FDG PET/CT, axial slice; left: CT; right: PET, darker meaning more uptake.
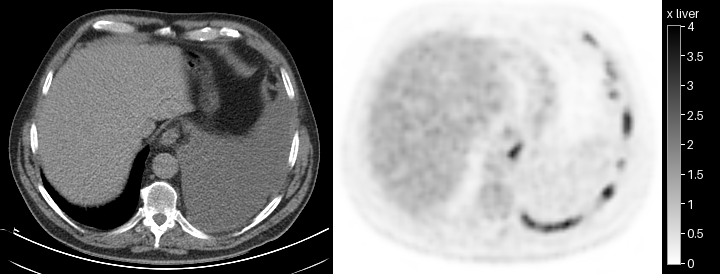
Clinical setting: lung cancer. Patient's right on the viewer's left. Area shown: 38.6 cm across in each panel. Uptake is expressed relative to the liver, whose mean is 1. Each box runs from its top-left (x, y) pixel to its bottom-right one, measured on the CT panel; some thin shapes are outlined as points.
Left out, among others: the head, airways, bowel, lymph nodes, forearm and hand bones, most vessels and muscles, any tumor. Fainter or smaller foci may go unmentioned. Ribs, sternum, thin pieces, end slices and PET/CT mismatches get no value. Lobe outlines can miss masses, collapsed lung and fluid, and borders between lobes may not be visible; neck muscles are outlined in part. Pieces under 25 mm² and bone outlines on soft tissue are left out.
Lower chest and upper abdomen.
[{"structure": "liver", "location": "(38, 39) to (192, 204)", "uptake": "here 1.0 times the whole liver's mean"}, {"structure": "lower lobe of the right lung", "location": "outline (145, 148) (148, 150) (139, 178) (137, 202) (130, 216) (111, 229) (99, 229) (76, 221) (63, 211) (45, 188) (43, 180) (67, 204) (76, 208) (98, 208) (110, 204) (124, 194) (135, 160)", "uptake": "about 0.5 x liver"}, {"structure": "stomach with its contents", "location": "(183, 50) to (219, 112)"}, {"structure": "aorta", "location": "(152, 153) to (176, 177)", "uptake": "about 0.9 x liver"}, {"structure": "IVC", "location": "(136, 127) to (150, 136)"}, {"structure": "left paraspinal muscles", "location": "(161, 232) to (202, 250)", "uptake": "about 0.4 x liver"}, {"structure": "right paraspinal muscles", "location": "(112, 229) to (152, 246)", "uptake": "about 0.4 x liver"}, {"structure": "vertebrae (parts of two levels)", "location": "(143, 182) to (176, 229) and (151, 228) to (163, 242)", "uptake": "about 1.1 x liver"}, {"structure": "right ribs", "location": "(43, 72) to (51, 94) and (31, 125) to (37, 152) and outline (40, 186) (64, 216) (82, 231) (66, 221) (52, 208) (43, 196) (39, 188) and (117, 209) to (143, 232)"}, {"structure": "left ribs", "location": "(282, 71) to (293, 98) and (289, 135) to (298, 166) and outline (276, 198) (280, 198) (279, 201) (263, 219) (243, 232) (234, 235) (249, 226) and outline (177, 212) (187, 223) (203, 232) (205, 238) (193, 235) (183, 229) (176, 219)"}]
A focus of increased uptake lies in the lower chest or upper abdomen, left of the midline, at (206, 219) to (244, 231); up to 3.6 x liver. Focal uptake in the lower chest or upper abdomen, left of the midline, next to a left rib, at (269, 186) to (279, 197): up to 3.5 x liver. A focus of increased uptake lies in the lower chest or upper abdomen, left of the midline, next to the aorta, at (175, 145) to (187, 158); up to 3.4 x liver. Focal uptake in the lower chest or upper abdomen, left of the midline, at (291, 113) to (297, 132): up to 3.2 x liver. There is a focus of increased uptake in the lower chest or upper abdomen, left of the midline, next to a left rib (up to 2.9 x liver), at (189, 215) to (202, 227).